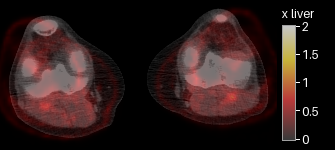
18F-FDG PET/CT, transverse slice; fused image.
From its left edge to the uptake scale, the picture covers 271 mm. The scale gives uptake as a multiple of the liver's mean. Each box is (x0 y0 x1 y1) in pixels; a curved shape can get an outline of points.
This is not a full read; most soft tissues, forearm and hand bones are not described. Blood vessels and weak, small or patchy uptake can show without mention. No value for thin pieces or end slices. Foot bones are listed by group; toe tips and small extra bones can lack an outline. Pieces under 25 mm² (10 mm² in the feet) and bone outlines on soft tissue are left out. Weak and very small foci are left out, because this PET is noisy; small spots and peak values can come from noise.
Level of the knees.
Left femur: (183 43 200 69). Right femur: (66 47 87 74) and (21 55 38 79). Left patella at (213 14 225 22). Right patella (32 19 58 35): mean uptake 0.2 times the liver's. Left tibia, (184 51 250 87), mean uptake 0.1 times the liver's. The right tibia is at (24 62 87 98), mean uptake 0.1 times the liver's.